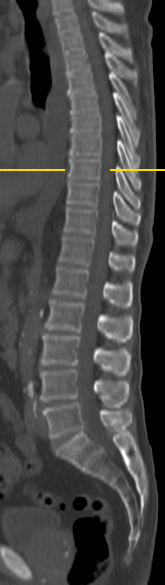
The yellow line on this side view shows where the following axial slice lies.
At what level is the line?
The line crosses the T9 vertebral body.
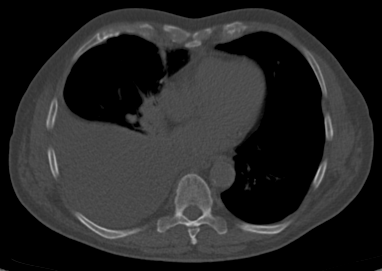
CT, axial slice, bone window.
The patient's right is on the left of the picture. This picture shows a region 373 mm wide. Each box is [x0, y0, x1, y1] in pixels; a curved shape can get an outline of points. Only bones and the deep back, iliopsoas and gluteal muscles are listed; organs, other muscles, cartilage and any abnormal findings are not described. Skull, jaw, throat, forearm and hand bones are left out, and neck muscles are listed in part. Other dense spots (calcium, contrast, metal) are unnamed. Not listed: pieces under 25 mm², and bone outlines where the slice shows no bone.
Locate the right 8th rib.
At [48, 149, 59, 178].
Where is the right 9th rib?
Outline 77,213 97,226 109,230 130,230 146,226 140,231 122,237 109,238 84,225.
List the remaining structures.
Part of T8: [188, 227, 199, 238]
Left 7th rib: [325, 115, 331, 140]
Right deep back muscles: [138, 227, 187, 248]
Left deep back muscles: [198, 229, 244, 248]
T9 vertebra: [157, 175, 227, 234]
Left 6th rib: [305, 52, 327, 95]
Left 9th rib: [237, 223, 288, 232]
Right 6th rib: [74, 30, 117, 60]
Left 8th rib: [312, 161, 325, 189]
Sternum: [185, 32, 202, 46]
Right 7th rib: [46, 99, 56, 129]